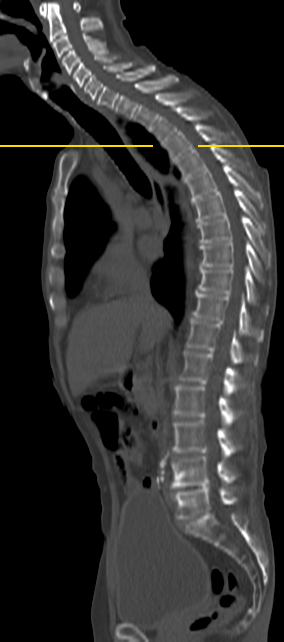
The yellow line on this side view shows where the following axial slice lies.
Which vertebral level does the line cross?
The slice is at T4.
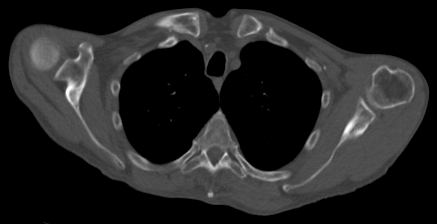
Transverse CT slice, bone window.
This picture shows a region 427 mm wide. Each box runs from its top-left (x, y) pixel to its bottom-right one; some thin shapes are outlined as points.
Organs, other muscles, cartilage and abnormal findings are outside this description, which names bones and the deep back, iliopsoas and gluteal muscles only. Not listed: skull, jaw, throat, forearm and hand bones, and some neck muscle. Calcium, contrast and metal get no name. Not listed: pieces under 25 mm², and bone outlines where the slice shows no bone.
| Structure | Location |
|---|---|
| T4 | (198, 113) to (233, 148) and (208, 187) to (213, 197) |
| part of T5 | (181, 149) to (245, 177) |
| left rib 1 | (266, 29) to (287, 46) |
| left rib 2 | (306, 58) to (320, 72) |
| left rib 3 | (321, 90) to (328, 108) |
| left rib 4 | (304, 130) to (319, 149) |
| left rib 5 | outline (233, 144) (239, 154) (254, 168) (265, 172) (290, 174) (276, 180) (258, 179) (248, 174) (232, 153) |
| right rib 1 | (158, 36) to (177, 46) |
| right rib 2 | (124, 53) to (140, 65) |
| right rib 3 | (111, 81) to (119, 95) |
| right rib 4 | (112, 112) to (120, 129) |
| right rib 5 | (127, 152) to (162, 169) and (171, 141) to (199, 167) |
| left clavicle | (237, 15) to (266, 36) |
| right clavicle | (152, 12) to (200, 36) |
| left humerus | (365, 64) to (414, 110) |
| right humerus | (28, 37) to (60, 70) |
| left scapula | outline (359, 97) (375, 112) (373, 121) (356, 138) (343, 142) (310, 181) (285, 189) (285, 183) (299, 184) (329, 158) |
| right scapula | outline (82, 43) (91, 47) (92, 63) (79, 102) (81, 115) (95, 138) (123, 165) (113, 162) (111, 156) (92, 139) (63, 95) (66, 83) (55, 78) (57, 68) (65, 59) (78, 56) |
| left paraspinal muscles | (217, 170) to (243, 191) |
| right paraspinal muscles | (178, 169) to (207, 189) |